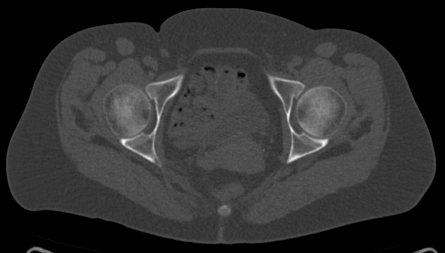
Transverse CT slice, bone window.
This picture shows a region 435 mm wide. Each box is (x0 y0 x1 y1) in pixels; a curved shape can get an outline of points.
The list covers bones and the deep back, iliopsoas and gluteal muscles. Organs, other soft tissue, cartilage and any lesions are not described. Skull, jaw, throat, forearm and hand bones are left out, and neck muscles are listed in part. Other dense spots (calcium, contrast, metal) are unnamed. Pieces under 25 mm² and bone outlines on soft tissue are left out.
Pelvic level.
| Structure | Location |
|---|---|
| left pelvic bone around the acetabulum | outline 267,75 305,85 300,93 303,95 292,101 291,115 304,129 328,138 323,148 287,163 289,125 281,99 270,88 |
| right pelvic bone around the acetabulum | outline 181,73 185,77 180,89 163,107 155,132 154,149 160,164 152,163 125,148 119,139 124,133 137,132 149,118 149,99 142,92 145,92 145,85 |
| coccyx or lowest sacrum | (218 206 231 215) |
| left femur | (296 85 344 137) |
| right femur | (103 84 150 136) |
| left gluteus maximus | outline 373,142 378,142 380,149 374,166 365,177 343,184 271,220 255,221 250,217 253,201 279,182 |
| right gluteus maximus | outline 67,135 120,155 151,173 183,196 191,204 192,214 188,218 159,214 109,184 96,180 82,171 65,151 |
| left gluteus medius | (353 90 380 146) |
| right gluteus medius | (59 72 84 134) |
| left gluteus minimus | (344 78 362 135) |
| right gluteus minimus | outline 85,89 88,89 86,103 92,117 97,122 98,129 85,120 79,112 79,102 |
| left iliopsoas muscle | (299 58 332 83) |
| right iliopsoas muscle | (118 59 144 80) |